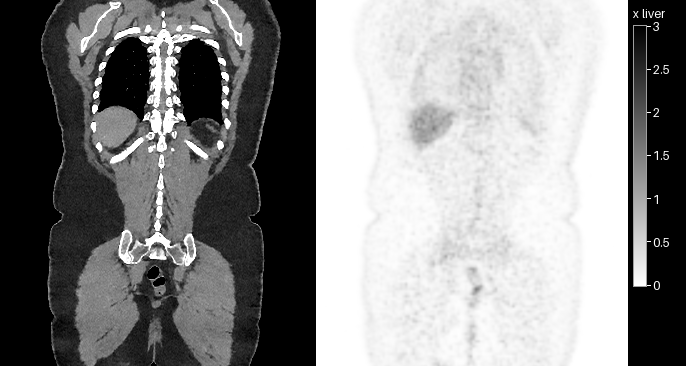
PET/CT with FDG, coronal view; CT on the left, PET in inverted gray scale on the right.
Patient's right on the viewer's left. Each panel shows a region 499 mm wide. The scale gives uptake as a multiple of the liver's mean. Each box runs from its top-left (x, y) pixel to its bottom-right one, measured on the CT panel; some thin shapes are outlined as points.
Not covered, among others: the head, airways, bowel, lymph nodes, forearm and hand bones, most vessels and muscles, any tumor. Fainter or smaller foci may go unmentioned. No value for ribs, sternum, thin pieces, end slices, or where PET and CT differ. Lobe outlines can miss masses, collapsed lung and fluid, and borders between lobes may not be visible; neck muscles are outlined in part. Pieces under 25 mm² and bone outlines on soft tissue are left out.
The plane lies in the back part of the trunk.
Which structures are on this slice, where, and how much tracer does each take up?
| Structure | Location | Uptake |
|---|---|---|
| liver | (96, 106) to (135, 146) | here 1.0 times the whole liver's mean |
| left lower lobe | (179, 37) to (221, 121) | mean uptake 0.2 times the liver's |
| right lower lobe | (98, 36) to (148, 116) | mean uptake 0.3 times the liver's |
| spleen | (206, 124) to (215, 131) | - |
| left deep back muscles | (162, 127) to (203, 240) and (166, 11) to (185, 34) | mean uptake 0.2 times the liver's |
| right deep back muscles | (116, 142) to (157, 239) and (140, 11) to (160, 34) | mean uptake 0.2 times the liver's |
| left gluteus maximus | (175, 244) to (229, 365) | mean uptake 0.2 times the liver's |
| right gluteus maximus | (79, 237) to (135, 360) | mean uptake 0.2 times the liver's |
| left ilium | (183, 234) to (195, 265) | mean uptake 0.4 times the liver's |
| right ilium | (119, 230) to (131, 263) | mean uptake 0.4 times the liver's |
| sacrum | outline (155, 232) (158, 232) (165, 240) (168, 240) (169, 246) (179, 245) (184, 252) (182, 265) (175, 264) (171, 255) (158, 241) (155, 241) (149, 247) (137, 263) (132, 263) (129, 251) (133, 248) (135, 242) (138, 241) (144, 245) (146, 243) (145, 240) (150, 239) and (149, 250) to (165, 259) | mean uptake 0.4 times the liver's |
| left scapula | outline (210, 0) (218, 0) (218, 3) (226, 12) (228, 12) (231, 24) (236, 31) (239, 31) (242, 34) (242, 41) (240, 44) (236, 41) (235, 31) (230, 26) (229, 17) (222, 11) (218, 4) | - |
| right scapula | outline (109, 1) (118, 1) (118, 4) (114, 8) (110, 8) (104, 12) (104, 15) (98, 20) (95, 30) (81, 50) (80, 41) (82, 37) (91, 33) (98, 17) (108, 8) | - |
| vertebrae (parts of 16 levels) | (161, 11) to (163, 16) and (162, 21) to (164, 26) and (145, 26) to (150, 31) and (177, 26) to (180, 30) and (158, 30) to (168, 36) and (148, 34) to (180, 48) and (167, 45) to (171, 54) and (155, 46) to (158, 55) and (154, 60) to (160, 71) and (165, 60) to (170, 71) and (154, 72) to (160, 84) and (165, 72) to (170, 84) and (155, 85) to (159, 95) and (165, 85) to (170, 93) and (154, 97) to (158, 106) and (166, 97) to (171, 106) and (149, 109) to (178, 134) and (171, 131) to (175, 138) and (146, 132) to (153, 139) and (157, 135) to (165, 150) and (148, 146) to (152, 151) and (158, 155) to (163, 168) and (157, 174) to (163, 189) and (157, 191) to (161, 204) and (155, 206) to (161, 216) and (154, 220) to (159, 230) | mean uptake 0.4 times the liver's |
| right ribs | (115, 27) to (139, 39) and (139, 34) to (148, 43) and (106, 46) to (114, 55) and (147, 46) to (153, 53) and (150, 56) to (154, 64) and (99, 62) to (105, 70) and (151, 69) to (153, 76) and (96, 79) to (101, 85) and (151, 81) to (153, 89) and (94, 91) to (98, 98) and (147, 95) to (153, 104) and (93, 105) to (96, 111) and (144, 114) to (149, 120) and (91, 122) to (95, 130) and outline (138, 139) (142, 139) (139, 145) (123, 158) (111, 163) (110, 161) (112, 157) (120, 154) and (96, 142) to (101, 150) | - |
| left ribs | (191, 26) to (207, 33) and outline (183, 32) (186, 32) (187, 34) (189, 34) (192, 36) (198, 37) (199, 39) (201, 39) (202, 40) (211, 40) (212, 41) (215, 41) (215, 43) (217, 44) (217, 48) (211, 44) (206, 43) (206, 42) (203, 40) (199, 40) (198, 39) (180, 40) (180, 36) (183, 33) and (174, 46) to (179, 51) and (171, 56) to (176, 65) and (218, 57) to (224, 64) and (171, 67) to (174, 76) and (221, 72) to (227, 80) and (171, 81) to (175, 90) and (222, 86) to (227, 93) and (172, 96) to (179, 104) and (221, 100) to (227, 108) and (177, 114) to (184, 120) and (224, 119) to (229, 128) and (216, 140) to (221, 149) and outline (186, 141) (191, 142) (204, 152) (206, 156) (205, 158) (191, 149) (186, 143) | - |